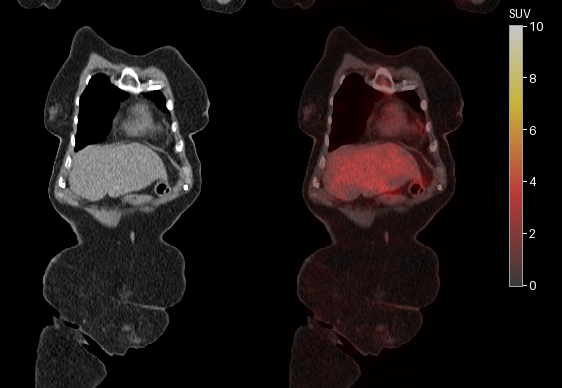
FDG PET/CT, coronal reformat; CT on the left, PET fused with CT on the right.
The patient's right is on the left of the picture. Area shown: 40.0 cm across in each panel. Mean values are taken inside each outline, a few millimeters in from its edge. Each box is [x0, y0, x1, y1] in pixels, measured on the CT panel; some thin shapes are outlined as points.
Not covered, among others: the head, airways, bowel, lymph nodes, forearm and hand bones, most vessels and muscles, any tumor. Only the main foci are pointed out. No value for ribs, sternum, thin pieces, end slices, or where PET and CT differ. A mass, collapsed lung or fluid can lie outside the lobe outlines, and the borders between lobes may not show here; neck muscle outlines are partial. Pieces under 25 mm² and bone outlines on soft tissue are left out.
The plane lies in the front part of the trunk.
On this slice:
- Liver: [68, 142, 166, 200]; SUVmean 2.5
- Right middle lobe: [75, 94, 124, 149]; SUVmean 0.5
- Left upper lobe: [145, 92, 165, 110]
- Right upper lobe: [83, 75, 127, 98]
- Stomach: [154, 182, 169, 194]
- Right ventricle: [128, 105, 160, 138]
- Sternum: [118, 67, 140, 93]
- Right ribs: [85, 75, 89, 83] and [76, 97, 78, 104] and [74, 116, 77, 123] and [71, 135, 74, 145] and [65, 157, 69, 166] and [59, 178, 61, 185]